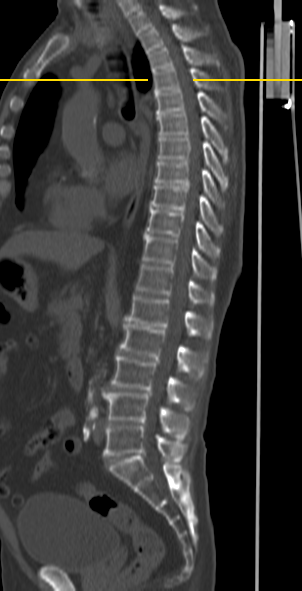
The yellow line on this side view shows where the following axial slice lies.
The line runs through the body of T4.
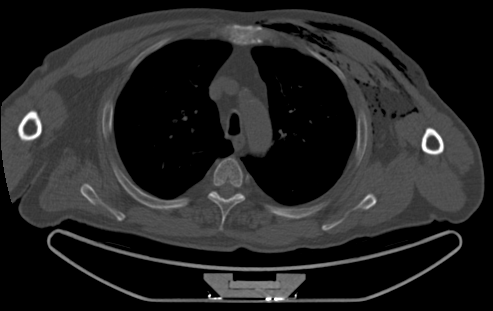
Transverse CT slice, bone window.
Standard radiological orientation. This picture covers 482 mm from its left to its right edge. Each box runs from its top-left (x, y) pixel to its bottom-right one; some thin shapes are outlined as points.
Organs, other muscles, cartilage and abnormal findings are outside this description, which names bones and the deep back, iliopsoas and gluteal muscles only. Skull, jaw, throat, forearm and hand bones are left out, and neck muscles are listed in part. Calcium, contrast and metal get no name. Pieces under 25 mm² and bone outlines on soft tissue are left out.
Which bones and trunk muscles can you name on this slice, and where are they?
Labeled structures:
T4: (214, 158) to (242, 186) and outline (212, 192) (217, 193) (224, 200) (237, 193) (243, 195) (245, 199) (235, 203) (221, 223) (223, 220) (221, 209) (208, 197)
Left rib 3: (311, 52) to (345, 80)
Left rib 4: (355, 113) to (367, 166)
Left rib 5: (267, 204) to (322, 217)
Right rib 3: (129, 39) to (166, 68)
Right rib 4: (103, 103) to (111, 137)
Right rib 5: outline (114, 167) (132, 186) (146, 195) (164, 201) (188, 201) (170, 208) (146, 205) (121, 185)
Sternum: (226, 25) to (262, 44)
Left humerus: (421, 127) to (443, 155)
Right humerus: (18, 110) to (41, 141)
Left scapula: outline (368, 193) (375, 196) (375, 202) (371, 207) (357, 208) (331, 228) (323, 228) (323, 225) (339, 220) (348, 209) (355, 207)
Right scapula: outline (84, 183) (89, 184) (107, 206) (121, 212) (124, 215) (123, 218) (118, 219) (105, 207) (89, 201) (80, 191)
Left paraspinal muscles: (231, 204) to (268, 228)
Right paraspinal muscles: (184, 201) to (219, 226)